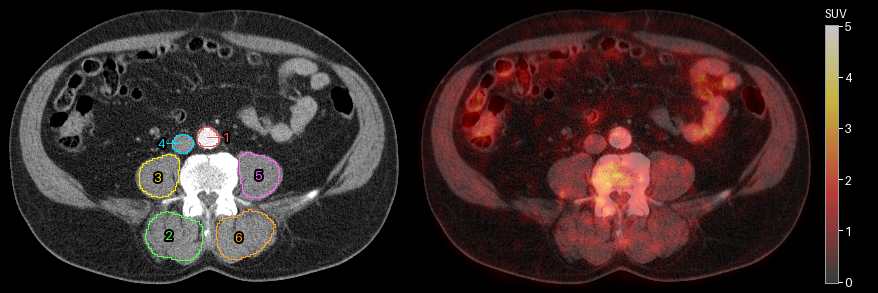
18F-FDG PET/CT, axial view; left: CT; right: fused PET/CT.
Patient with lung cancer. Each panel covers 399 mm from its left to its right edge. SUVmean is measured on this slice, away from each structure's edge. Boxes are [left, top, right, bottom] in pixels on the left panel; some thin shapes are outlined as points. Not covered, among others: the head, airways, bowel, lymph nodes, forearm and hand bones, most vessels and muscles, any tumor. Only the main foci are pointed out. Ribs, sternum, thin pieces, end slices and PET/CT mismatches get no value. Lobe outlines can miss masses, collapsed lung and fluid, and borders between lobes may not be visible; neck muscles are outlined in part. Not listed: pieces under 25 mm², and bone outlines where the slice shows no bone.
Level of the iliac crests.
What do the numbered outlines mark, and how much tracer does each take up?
1: aorta, SUVmean 1.7
2: right deep back muscles, SUVmean 0.9
3: right psoas, SUVmean 0.9
4: inferior vena cava, SUVmean 1.2
5: left psoas, SUVmean 1.1
6: left deep back muscles, SUVmean 0.9
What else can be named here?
Left ilium: [299, 189, 318, 203]
Vertebrae (parts of two levels): [180, 154, 248, 216] and [163, 197, 179, 203] and [191, 204, 201, 216] and [217, 206, 230, 214]; SUVmean 2.2